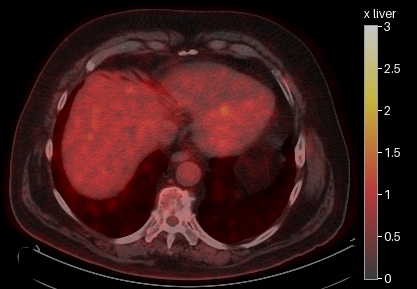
[18F]FDG PET/CT, axial view; fused image.
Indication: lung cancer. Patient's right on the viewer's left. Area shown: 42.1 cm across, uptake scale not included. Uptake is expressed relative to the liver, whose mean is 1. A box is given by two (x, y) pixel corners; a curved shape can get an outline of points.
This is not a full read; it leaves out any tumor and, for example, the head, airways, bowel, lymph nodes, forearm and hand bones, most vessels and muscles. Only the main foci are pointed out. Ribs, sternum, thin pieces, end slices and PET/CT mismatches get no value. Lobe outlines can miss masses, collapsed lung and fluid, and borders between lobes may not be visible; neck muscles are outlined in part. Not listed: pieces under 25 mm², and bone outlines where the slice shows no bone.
Level of the lung bases and upper abdomen.
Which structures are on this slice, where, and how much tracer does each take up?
Anatomy and uptake:
- Liver: (62, 75)-(162, 194); here 0.9 times the whole liver's mean
- Left lower lobe: (199, 140)-(294, 242); mean uptake 0.3 times the liver's
- Right lower lobe: outline (75, 90) (62, 124) (59, 157) (66, 182) (80, 197) (92, 200) (114, 198) (129, 185) (141, 163) (150, 154) (161, 152) (166, 158) (166, 167) (157, 176) (153, 188) (153, 201) (146, 220) (132, 233) (112, 237) (93, 228) (67, 205) (54, 182) (54, 129) (58, 117); mean uptake 0.4 times the liver's
- Myocardium: (193, 84)-(275, 155); mean uptake 0.8 times the liver's
- Left ventricle: (218, 94)-(268, 134); mean uptake 0.9 times the liver's
- Right ventricle: (166, 63)-(257, 114); mean uptake 0.7 times the liver's
- Aorta: (176, 162)-(201, 185); mean uptake 0.8 times the liver's
- Inferior vena cava: (149, 120)-(174, 144); mean uptake 0.7 times the liver's
- Left deep back muscles: (174, 239)-(223, 261); mean uptake 0.4 times the liver's
- Right deep back muscles: (118, 237)-(165, 256); mean uptake 0.3 times the liver's
- Vertebrae (parts of two levels): (146, 187)-(196, 244) and (167, 234)-(174, 246); mean uptake 0.6 times the liver's
- Right ribs: (87, 63)-(92, 70) and (57, 91)-(66, 110) and (46, 140)-(51, 159) and (54, 190)-(76, 220) and outline (152, 214) (154, 215) (155, 223) (147, 232) (129, 242) (116, 242) (117, 239) (129, 236) (141, 229)
- Left ribs: (276, 74)-(293, 104) and (295, 135)-(304, 167) and (289, 181)-(300, 205) and outline (191, 216) (194, 216) (195, 222) (203, 232) (222, 244) (224, 248) (215, 247) (198, 237) (189, 222) and (242, 226)-(277, 247)